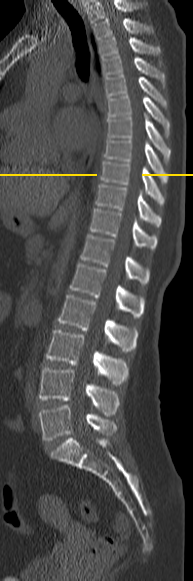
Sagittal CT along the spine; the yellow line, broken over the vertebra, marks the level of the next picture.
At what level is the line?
Level: T9.
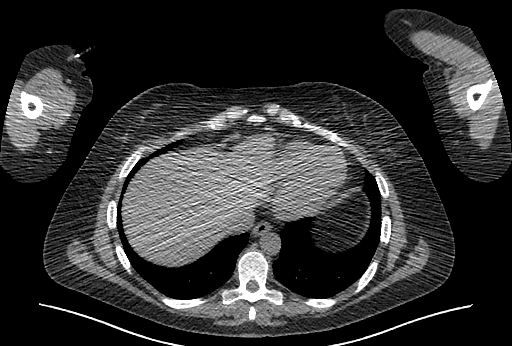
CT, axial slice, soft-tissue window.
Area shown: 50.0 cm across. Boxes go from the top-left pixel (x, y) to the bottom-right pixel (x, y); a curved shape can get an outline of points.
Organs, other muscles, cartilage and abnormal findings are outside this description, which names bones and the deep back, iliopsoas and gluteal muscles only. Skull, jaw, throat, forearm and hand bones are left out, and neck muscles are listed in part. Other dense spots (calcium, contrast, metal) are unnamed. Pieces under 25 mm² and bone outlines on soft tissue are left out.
[{"structure": "part of T8", "location": "(249, 307) to (254, 317)"}, {"structure": "T9 vertebra", "location": "(223, 252) to (282, 303)"}, {"structure": "left 5th rib", "location": "(329, 133) to (347, 145)"}, {"structure": "left 6th rib", "location": "(377, 173) to (388, 197)"}, {"structure": "left 7th rib", "location": "(381, 216) to (390, 242)"}, {"structure": "left 8th rib", "location": "(355, 263) to (376, 291)"}, {"structure": "left 9th rib", "location": "(306, 300) to (334, 306)"}, {"structure": "right 6th rib", "location": "(120, 152) to (139, 177)"}, {"structure": "right 7th rib", "location": "(107, 201) to (116, 228)"}, {"structure": "right 8th rib", "location": "(117, 246) to (130, 271)"}, {"structure": "right 9th rib", "location": "(163, 300) to (203, 308)"}, {"structure": "sternum", "location": "(250, 116) to (261, 120)"}, {"structure": "left humerus", "location": "(467, 80) to (491, 110)"}, {"structure": "right humerus", "location": "(21, 92) to (42, 118)"}, {"structure": "left deep back muscles", "location": "(257, 301) to (302, 320)"}, {"structure": "right deep back muscles", "location": "(204, 301) to (247, 320)"}]